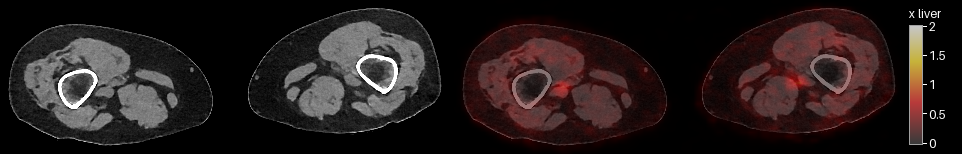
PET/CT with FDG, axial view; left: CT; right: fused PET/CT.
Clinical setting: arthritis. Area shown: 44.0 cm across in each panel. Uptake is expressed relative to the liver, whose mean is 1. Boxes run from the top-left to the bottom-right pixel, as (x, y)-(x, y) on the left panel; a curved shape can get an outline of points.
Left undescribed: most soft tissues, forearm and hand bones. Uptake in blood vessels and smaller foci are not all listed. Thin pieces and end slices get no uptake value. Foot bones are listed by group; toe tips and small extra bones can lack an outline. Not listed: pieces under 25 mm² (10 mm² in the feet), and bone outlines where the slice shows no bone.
Thigh level.
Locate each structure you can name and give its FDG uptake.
Anatomy and uptake:
Left femur: (356, 53)-(398, 92); mean uptake 0.1 times the liver's
Right femur: (58, 67)-(97, 108); mean uptake 0.1 times the liver's